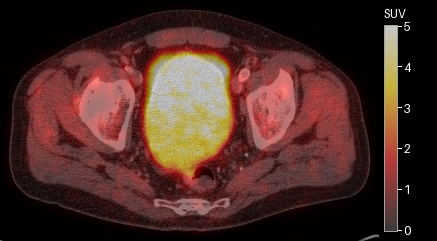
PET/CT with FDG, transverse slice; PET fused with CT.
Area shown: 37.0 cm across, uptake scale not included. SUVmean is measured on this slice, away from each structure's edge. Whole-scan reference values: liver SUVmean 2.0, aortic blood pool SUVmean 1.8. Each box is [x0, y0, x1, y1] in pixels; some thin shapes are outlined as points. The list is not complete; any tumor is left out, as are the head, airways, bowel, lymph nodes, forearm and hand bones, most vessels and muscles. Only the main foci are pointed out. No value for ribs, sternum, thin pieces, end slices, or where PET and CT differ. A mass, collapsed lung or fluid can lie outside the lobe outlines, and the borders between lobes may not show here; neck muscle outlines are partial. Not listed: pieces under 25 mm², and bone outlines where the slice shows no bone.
The slice passes through the pelvis.
The bladder is at [144, 52, 233, 136], peak above the display maximum of SUV 5. Left external iliac or femoral artery at [239, 67, 250, 80]. The right external iliac or femoral artery is at [125, 66, 133, 72]. The left external iliac or femoral vein is at [231, 76, 242, 92]. Right external iliac or femoral vein: [131, 70, 142, 85]. Left gluteus maximus outline 348,149 349,171 341,179 288,186 250,205 237,205 245,190 274,170 322,160: mean SUV 0.6. Right gluteus maximus outline 34,144 49,155 81,164 108,180 132,187 155,207 155,212 143,214 85,189 40,179 29,163: mean SUV 0.6. Left gluteus medius, [280, 80, 349, 162], mean SUV 1.1. Right gluteus medius, [28, 87, 65, 151] and [91, 158, 98, 163], mean SUV 1.2. Left gluteus minimus, [282, 76, 316, 143], mean SUV 1.2. The right gluteus minimus is at outline 62,86 65,86 68,100 82,122 95,136 95,143 79,139 60,120 57,109, mean SUV 1.3. Left iliopsoas muscle, [249, 53, 301, 86], mean SUV 0.8. Right iliopsoas muscle, [79, 52, 124, 80], mean SUV 1.0. Left iliac bone and acetabulum, [246, 70, 295, 148], mean SUV 1.4. Right iliac bone and acetabulum [80, 78, 135, 149]: mean SUV 1.1. Sacrum [154, 198, 228, 214]: mean SUV 0.7.
Further areas of uptake in the abdomen or pelvis: [152, 135, 173, 149]; SUV up to 4.2 here.